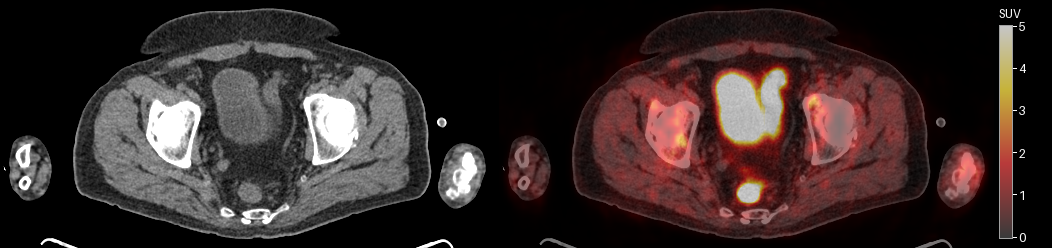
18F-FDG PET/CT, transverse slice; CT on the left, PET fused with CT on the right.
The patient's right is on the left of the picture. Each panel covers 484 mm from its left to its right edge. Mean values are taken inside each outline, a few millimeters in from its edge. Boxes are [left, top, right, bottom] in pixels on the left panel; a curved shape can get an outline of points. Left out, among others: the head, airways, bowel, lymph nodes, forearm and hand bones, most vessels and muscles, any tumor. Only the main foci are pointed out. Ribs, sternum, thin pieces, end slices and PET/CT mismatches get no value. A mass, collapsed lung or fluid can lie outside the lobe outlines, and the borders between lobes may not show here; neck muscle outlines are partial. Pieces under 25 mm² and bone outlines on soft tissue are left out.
Pelvic level.
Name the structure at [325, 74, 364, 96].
Left iliopsoas, SUVmean 0.8.
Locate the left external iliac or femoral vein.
At [308, 83, 320, 93].
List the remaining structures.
Left gluteus medius: [367, 95, 404, 160]; SUVmean 0.8
Right iliopsoas: [137, 80, 184, 103]; SUVmean 1.1
Left femur: [326, 109, 352, 135]
Left gluteus maximus: outline 401,152 404,152 406,161 406,177 397,187 339,200 310,216 291,214 296,201 311,189 338,175 383,163; SUVmean 0.6
Left external iliac or femoral artery: [321, 78, 329, 85]
Right ilium and acetabulum: [147, 100, 200, 167]; SUVmean 1.6
Left gluteus minimus: outline 374,95 383,97 383,123 369,148 360,156 353,157 351,154 370,122; SUVmean 0.9
Right gluteus maximus: outline 104,158 187,189 215,209 223,219 201,219 114,187 100,165; SUVmean 0.8
Sacrum: [242, 205, 287, 222] and [221, 208, 233, 216]
Urinary bladder: [213, 68, 271, 142]; peak above SUV 5, the top of the scale
Right external iliac or femoral vein: [187, 88, 198, 100]
Right gluteus minimus: outline 128,103 132,106 138,127 158,159 142,153 122,130 122,117; SUVmean 0.9
Right gluteus medius: [96, 103, 138, 165]; SUVmean 0.7
Right external iliac or femoral artery: [176, 83, 186, 90]
Left ilium and acetabulum: [304, 94, 357, 163]; SUVmean 1.2
Increased uptake in or close to the urinary bladder lies at [218, 70, 285, 141]; peak above SUV 5, the top of the scale.
There is increased uptake at [238, 183, 261, 202] (peak above SUV 5, the top of the scale).